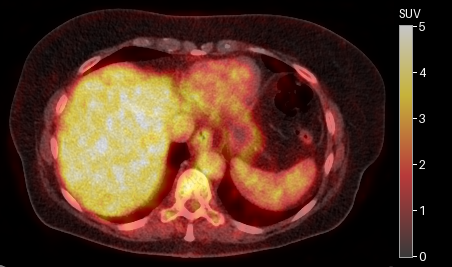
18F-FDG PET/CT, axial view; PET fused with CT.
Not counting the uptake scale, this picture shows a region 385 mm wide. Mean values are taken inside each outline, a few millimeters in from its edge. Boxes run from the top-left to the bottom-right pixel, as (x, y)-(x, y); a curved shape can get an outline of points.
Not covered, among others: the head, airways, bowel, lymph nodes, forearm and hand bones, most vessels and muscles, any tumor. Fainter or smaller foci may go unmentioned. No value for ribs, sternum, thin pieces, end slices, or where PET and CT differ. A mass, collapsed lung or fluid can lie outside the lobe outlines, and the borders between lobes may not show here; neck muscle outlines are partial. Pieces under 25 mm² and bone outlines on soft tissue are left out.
Level of the lung bases and upper abdomen.
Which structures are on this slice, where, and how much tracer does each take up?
| Structure | Location | Uptake |
|---|---|---|
| liver | (56, 63)-(175, 214) | SUVmean about 4.0 |
| left lower lobe | outline (229, 172) (235, 188) (253, 205) (269, 211) (294, 213) (266, 225) (239, 221) (219, 196) (222, 180) | SUVmean about 0.9, well below the liver |
| right lower lobe | outline (173, 143) (186, 146) (188, 156) (178, 165) (171, 187) (163, 198) (141, 218) (128, 222) (112, 221) (128, 217) (151, 204) (164, 182) | - |
| right middle lobe | (92, 48)-(161, 68) | - |
| left upper lobe | (262, 55)-(291, 71) | - |
| spleen | (232, 158)-(315, 207) | SUVmean about 2.6, below the liver |
| stomach | (229, 118)-(254, 151) | SUVmean about 1.2, well below the liver |
| myocardium | (216, 57)-(261, 116) | SUVmean about 2.5, below the liver |
| left ventricle | (232, 65)-(254, 91) | SUVmean about 2.4, below the liver |
| right ventricle | (181, 58)-(231, 108) | SUVmean about 2.5, below the liver |
| aorta | (198, 151)-(224, 179) | SUVmean about 3.1, below the liver |
| inferior vena cava | (165, 115)-(194, 142) | SUVmean about 3.0, below the liver |
| left deep back muscles | (195, 220)-(240, 242) | SUVmean about 1.2 |
| right deep back muscles | (139, 220)-(184, 238) | SUVmean about 1.4 |
| sternum | (194, 50)-(203, 54) | - |
| vertebrae (parts of two levels) | (161, 169)-(221, 225) and (185, 225)-(192, 241) | SUVmean about 3.2 |
| right ribs | (79, 57)-(98, 73) and (56, 95)-(66, 114) and (52, 138)-(57, 157) and (62, 189)-(81, 211) and (119, 217)-(148, 228) | - |
| left ribs | (295, 65)-(315, 82) and (326, 112)-(334, 134) and (326, 154)-(332, 173) and (292, 200)-(314, 221) and (234, 222)-(260, 233) | - |